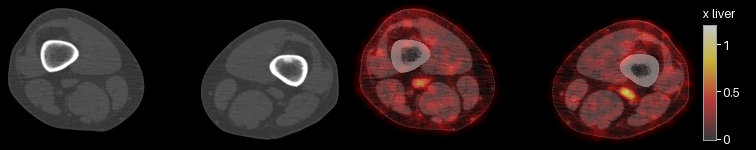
[18F]FDG PET/CT, axial slice (bone window); left: CT; right: fused PET/CT.
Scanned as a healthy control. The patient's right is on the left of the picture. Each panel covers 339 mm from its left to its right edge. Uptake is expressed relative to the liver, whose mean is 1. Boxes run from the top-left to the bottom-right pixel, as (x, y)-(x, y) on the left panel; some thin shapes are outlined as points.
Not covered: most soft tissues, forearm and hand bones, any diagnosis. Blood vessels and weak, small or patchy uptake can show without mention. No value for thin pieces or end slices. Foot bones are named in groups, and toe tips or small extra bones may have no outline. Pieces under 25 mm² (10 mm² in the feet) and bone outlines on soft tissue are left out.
Thighs.
On this slice:
Left femur: (269, 54)-(307, 86); mean uptake 0.1 times the liver's
Right femur: (40, 39)-(78, 72); mean uptake 0.1 times the liver's